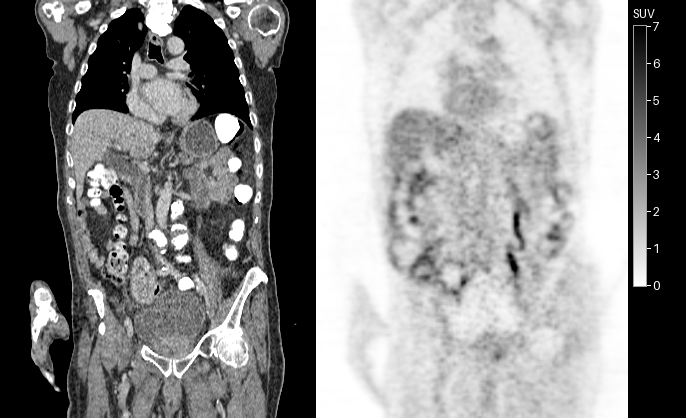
FDG PET/CT, coronal slice; CT on the left, PET in inverted gray scale on the right.
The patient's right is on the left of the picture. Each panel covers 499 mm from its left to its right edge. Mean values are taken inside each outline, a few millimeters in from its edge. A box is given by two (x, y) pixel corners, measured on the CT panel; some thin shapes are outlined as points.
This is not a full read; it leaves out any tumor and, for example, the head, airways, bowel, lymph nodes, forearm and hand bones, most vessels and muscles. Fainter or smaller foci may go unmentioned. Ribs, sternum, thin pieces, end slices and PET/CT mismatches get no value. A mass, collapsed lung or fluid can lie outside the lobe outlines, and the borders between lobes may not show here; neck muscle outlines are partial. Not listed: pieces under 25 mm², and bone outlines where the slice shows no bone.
The plane lies in the middle of the trunk.
| Structure | Location | Uptake |
|---|---|---|
| liver | (70, 109)-(161, 198) | mean SUV 2.9 |
| lower lobe of the left lung | outline (242, 90) (251, 128) (240, 117) (232, 113) (209, 113) (199, 119) (192, 119) (200, 109) (204, 111) (213, 109) (228, 97) | mean SUV 0.6 |
| lower lobe of the right lung | (72, 114)-(76, 123) | - |
| middle lobe of the right lung | (73, 81)-(128, 115) | mean SUV 0.6 |
| upper lobe of the left lung | (174, 6)-(242, 110) | mean SUV 0.6 |
| upper lobe of the right lung | (82, 9)-(144, 81) | mean SUV 0.6 |
| pancreas | (129, 169)-(148, 196) and (175, 152)-(192, 164) | mean SUV 2.0 |
| stomach with its contents | (177, 120)-(219, 156) | mean SUV 1.6 |
| heart muscle | (171, 96)-(196, 123) | mean SUV 1.2 |
| left atrium | (143, 77)-(182, 115) | mean SUV 2.5 |
| right atrium | (127, 90)-(158, 121) | mean SUV 2.4 |
| left ventricle | (173, 101)-(184, 115) | - |
| aorta | (155, 182)-(171, 228) and (167, 37)-(184, 53) | mean SUV 2.4 |
| left iliac artery | outline (193, 276) (199, 277) (201, 279) (201, 282) (203, 283) (206, 303) (208, 306) (205, 303) (204, 294) (201, 291) (197, 290) (196, 281) | - |
| right iliac artery | (157, 266)-(168, 275) | - |
| right external iliac artery | (124, 317)-(128, 325) | - |
| left iliac vein | (165, 262)-(180, 276) and (206, 307)-(209, 318) | - |
| right external iliac or femoral vein | (127, 322)-(132, 338) | - |
| IVC | (143, 199)-(153, 228) | - |
| portal or splenic vein | (139, 163)-(148, 171) and (115, 144)-(120, 149) | - |
| pulmonary artery | (139, 64)-(156, 78) and (167, 60)-(189, 70) | mean SUV 2.1 |
| left gluteus medius | (252, 285)-(265, 340) | mean SUV 1.3 |
| left gluteus minimus | (243, 296)-(257, 346) | mean SUV 1.3 |
| right gluteus minimus | (91, 306)-(93, 314) | - |
| left iliopsoas muscle | outline (196, 240) (203, 247) (207, 258) (215, 268) (222, 300) (225, 300) (235, 290) (243, 277) (242, 288) (234, 303) (229, 307) (223, 320) (217, 325) (212, 325) (211, 323) (204, 281) (197, 271) and (229, 371)-(240, 387) | mean SUV 1.6 away from the focus |
| right iliopsoas muscle | (101, 309)-(125, 370) | mean SUV 1.1 |
| left iliac bone, acetabulum and pubis | outline (253, 266) (260, 268) (260, 271) (266, 276) (266, 282) (261, 280) (246, 294) (243, 300) (238, 321) (241, 335) (223, 336) (215, 347) (215, 355) (212, 353) (204, 357) (197, 353) (180, 378) (177, 378) (173, 374) (174, 358) (182, 358) (192, 352) (200, 339) (209, 330) (217, 328) (225, 320) (230, 312) (230, 307) (235, 303) (243, 288) (247, 272) | mean SUV 1.6 |
| right pubis | (141, 345)-(170, 376) | mean SUV 1.6 |
| right iliac bone | (88, 289)-(103, 318) and (98, 322)-(104, 333) | mean SUV 1.5 |
| left clavicle | (225, 0)-(251, 5) | - |
| left femur | (217, 334)-(247, 368) | mean SUV 1.0 |
| left humerus | (247, 4)-(279, 35) | mean SUV 0.9 |
| right humerus | (43, 0)-(63, 21) | mean SUV 0.8 |
| left scapula | (227, 6)-(239, 18) and (250, 0)-(266, 5) | mean SUV 1.4 |
| right scapula | (75, 0)-(89, 12) | mean SUV 1.2 |
| vertebrae (parts of five levels) | (149, 0)-(171, 14) and (146, 15)-(170, 31) and (153, 30)-(166, 35) and (157, 236)-(167, 250) and (171, 236)-(185, 246) and (183, 277)-(191, 282) | mean SUV 1.7 |
| right ribs | (141, 0)-(147, 5) and (110, 7)-(125, 18) and (99, 24)-(106, 33) and (88, 43)-(95, 53) and (80, 64)-(86, 74) and (75, 82)-(79, 93) and (69, 101)-(75, 111) and (66, 124)-(72, 134) and (66, 152)-(72, 166) and (68, 178)-(74, 186) | - |
| left ribs | (179, 0)-(203, 8) and (214, 19)-(224, 27) and (228, 41)-(234, 48) and (235, 58)-(240, 66) and (239, 75)-(245, 85) and (246, 94)-(250, 104) and (249, 112)-(256, 125) and (255, 137)-(259, 151) and (257, 165)-(260, 175) and (255, 191)-(259, 201) and (255, 217)-(257, 222) | - |
Focal uptake at the edge of the left psoas muscle, at (191, 253)-(201, 276): peak above the display maximum of SUV 7.
There is increased uptake outside the named organs at (96, 255)-(116, 267), (232, 234)-(242, 239) and (94, 216)-(100, 222) (brightest of these: SUV up to 5.7 here). Uptake is also increased at (197, 212)-(207, 248), (99, 171)-(107, 181) and (144, 277)-(150, 286) (brightest of these: peak above the display maximum of SUV 7).